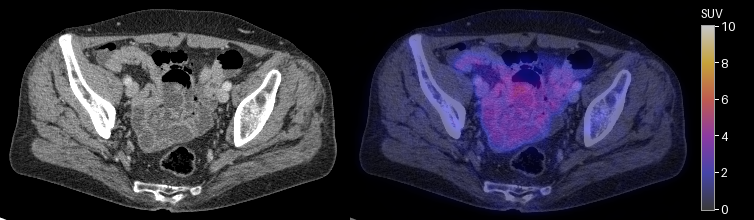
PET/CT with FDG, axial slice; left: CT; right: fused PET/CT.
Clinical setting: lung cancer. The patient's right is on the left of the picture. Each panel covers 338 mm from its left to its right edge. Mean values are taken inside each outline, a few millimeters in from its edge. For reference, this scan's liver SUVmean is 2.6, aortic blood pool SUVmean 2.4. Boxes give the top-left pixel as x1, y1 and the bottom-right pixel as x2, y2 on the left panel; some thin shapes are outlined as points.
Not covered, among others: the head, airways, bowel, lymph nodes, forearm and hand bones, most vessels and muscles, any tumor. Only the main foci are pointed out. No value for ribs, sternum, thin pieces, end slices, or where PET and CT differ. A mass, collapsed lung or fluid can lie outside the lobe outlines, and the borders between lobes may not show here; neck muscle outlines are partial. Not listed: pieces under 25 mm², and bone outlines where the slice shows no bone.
Pelvic level.
Structures:
Left external iliac artery: x1=223 y1=81 x2=231 y2=89
Right external iliac artery: x1=123 y1=76 x2=131 y2=83
Left external iliac vein: x1=217 y1=87 x2=228 y2=102
Right external iliac vein: x1=126 y1=83 x2=137 y2=95
Left gluteus maximus: outline 314,126 319,130 320,142 310,159 252,177 222,194 210,191 212,183 227,170 294,146; SUVmean about 0.6
Right gluteus maximus: outline 41,123 59,130 75,146 114,167 125,178 131,191 115,191 85,172 41,157 33,148; SUVmean about 0.6
Left gluteus medius: x1=278 y1=72 x2=316 y2=143; SUVmean about 0.7
Right gluteus medius: outline 40,60 45,60 48,66 52,92 76,116 94,145 35,114 30,83 33,67; SUVmean about 0.8
Left gluteus minimus: outline 289,72 296,73 290,105 277,131 268,139 257,142 277,106 281,84; SUVmean about 0.8
Right gluteus minimus: outline 55,49 59,50 66,83 88,112 91,128 84,125 53,82 50,55; SUVmean about 0.9
Left iliopsoas: outline 271,56 279,63 263,76 253,91 235,102 232,89; SUVmean about 0.8
Right iliopsoas: x1=77 y1=53 x2=120 y2=102; SUVmean about 1.0
Left ilium: x1=234 y1=70 x2=280 y2=145; SUVmean about 1.6
Right ilium: outline 66,33 71,38 69,43 82,79 93,92 113,106 114,122 108,139 98,133 90,113 70,85 59,43 59,38; SUVmean about 1.6
Sacrum: x1=134 y1=181 x2=186 y2=200 and x1=189 y1=186 x2=200 y2=194
Further areas of uptake in the abdomen or pelvis: x1=162 y1=84 x2=177 y2=97; peak SUV 4.6 in this picture.